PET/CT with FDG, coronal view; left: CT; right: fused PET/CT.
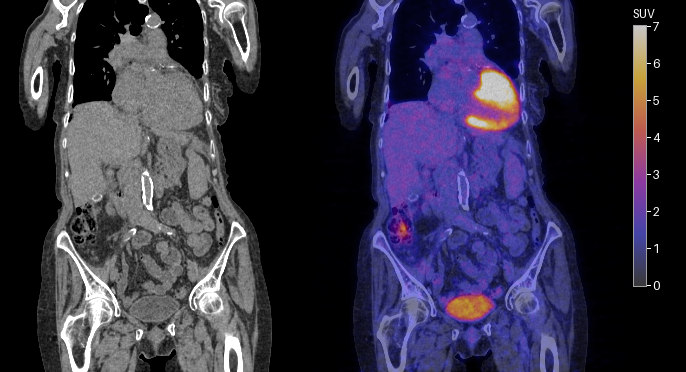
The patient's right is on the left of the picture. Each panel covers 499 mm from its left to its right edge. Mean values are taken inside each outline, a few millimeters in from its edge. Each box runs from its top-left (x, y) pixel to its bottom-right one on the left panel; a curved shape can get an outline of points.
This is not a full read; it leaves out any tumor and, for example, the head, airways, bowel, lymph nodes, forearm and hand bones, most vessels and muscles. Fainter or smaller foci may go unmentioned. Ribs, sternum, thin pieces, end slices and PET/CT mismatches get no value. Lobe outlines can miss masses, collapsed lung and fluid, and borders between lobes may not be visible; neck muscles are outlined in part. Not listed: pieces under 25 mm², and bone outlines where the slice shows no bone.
The plane lies in the middle of the trunk.
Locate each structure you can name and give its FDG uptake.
The urinary bladder is at (129, 296) to (178, 320), peak SUV 5.7 in this picture. Gallbladder: (106, 177) to (114, 187). Liver, (67, 114) to (140, 206) and (154, 129) to (184, 142) and (106, 169) to (112, 176), SUVmean 1.9. Right lower lobe at (80, 100) to (92, 101). Right middle lobe (73, 58) to (114, 101): SUVmean 0.5, well below the liver. The left upper lobe is at (149, 0) to (203, 77), SUVmean 0.5, well below the liver. The right upper lobe is at (74, 0) to (137, 62), SUVmean 0.4, well below the liver. Pancreas, (157, 156) to (170, 176) and (131, 163) to (139, 172), SUVmean 1.6, below the liver. The spleen is at (185, 144) to (209, 198), SUVmean 1.8, similar to the liver. Stomach, (157, 136) to (180, 173), SUVmean 1.6, below the liver. Myocardium outline (167, 71) (181, 73) (196, 94) (201, 106) (201, 118) (198, 122) (193, 124) (190, 121) (196, 119) (199, 112) (199, 106) (193, 97) (193, 91) (178, 82) (173, 82) (167, 87) (163, 78) (163, 74) and outline (153, 91) (167, 91) (168, 108) (171, 116) (178, 121) (179, 125) (163, 112) (152, 94) and (185, 123) to (189, 127): SUVmean 5.8, well above the liver. The left atrium is at (132, 64) to (140, 71). The right atrium is at (112, 73) to (148, 112), SUVmean 1.7, similar to the liver. Left ventricle (152, 76) to (198, 126): SUVmean 5.2, well above the liver. The right ventricle is at (141, 93) to (177, 127), SUVmean 3.7, above the liver. The aorta is at (141, 170) to (152, 202) and (147, 14) to (159, 25) and (145, 70) to (154, 81), SUVmean 1.4, below the liver. The left iliac artery is at (157, 222) to (174, 233) and (186, 259) to (190, 267). Left common iliac artery: (147, 205) to (152, 210). Right iliac artery at (122, 228) to (135, 240) and (112, 254) to (115, 258). The left iliac vein is at (138, 213) to (159, 232), SUVmean 1.5, below the liver. The left external iliac vein is at (188, 268) to (194, 281). Right external iliac vein at (110, 267) to (117, 279). Right common iliac vein: (130, 217) to (137, 225). Inferior vena cava, (124, 168) to (140, 207) and (119, 113) to (135, 123), SUVmean 1.5, below the liver. The portal and splenic vein is at (104, 160) to (118, 165) and (155, 161) to (159, 165). Pulmonary artery (117, 31) to (163, 58): SUVmean 1.6, below the liver. Left gluteus medius (236, 239) to (251, 296): SUVmean 0.8. Right gluteus medius (55, 251) to (69, 317): SUVmean 0.8. The left gluteus minimus is at (224, 250) to (237, 299), SUVmean 0.8. Right gluteus minimus, (68, 256) to (82, 312), SUVmean 0.8. The left iliopsoas is at outline (223, 246) (221, 253) (209, 271) (198, 280) (195, 279) (190, 261) (194, 261) (199, 266) (204, 266) (211, 262) and (214, 319) to (223, 333), SUVmean 1.2. Right iliopsoas, (84, 257) to (114, 281), SUVmean 1.5. Left ilium and acetabulum outline (232, 221) (237, 222) (243, 228) (245, 235) (237, 238) (231, 244) (223, 270) (219, 276) (217, 290) (206, 292) (201, 299) (196, 301) (196, 307) (192, 309) (190, 307) (190, 293) (197, 282) (207, 275) (218, 260) (228, 242): SUVmean 1.3. Left pubic bone: (167, 323) to (173, 335). The right ilium and acetabulum are at outline (62, 230) (67, 232) (69, 240) (82, 262) (114, 295) (119, 308) (118, 316) (115, 315) (115, 308) (110, 308) (112, 307) (111, 305) (102, 301) (89, 302) (85, 299) (86, 287) (77, 263) (67, 251) (57, 246) (57, 236), SUVmean 1.4. Right inferior pubic (ischiopubic) ramus: (136, 329) to (142, 339). Left femur (224, 332) to (242, 371) and (199, 292) to (223, 313): SUVmean 0.8. Right femur (60, 298) to (111, 371): SUVmean 0.8. The left humerus is at (223, 0) to (248, 60), SUVmean 0.6. Right humerus (31, 66) to (42, 98): SUVmean 0.4. The left scapula is at (208, 0) to (224, 21). Right scapula outline (53, 0) (58, 0) (64, 6) (75, 1) (67, 11) (66, 22) (63, 27) (56, 27) (57, 23) (62, 20) (62, 13) (54, 5): SUVmean 1.2. Vertebra: (138, 0) to (144, 2). Right ribs at (77, 3) to (82, 12) and (71, 33) to (75, 40) and (69, 59) to (73, 73) and (68, 85) to (72, 102) and (63, 113) to (68, 125) and (63, 138) to (65, 147). The left ribs are at (202, 11) to (205, 22) and (204, 37) to (206, 45) and (204, 59) to (206, 73) and (204, 83) to (207, 100) and (205, 110) to (210, 123) and (210, 140) to (213, 155).
There is also increased uptake at (85, 224) to (89, 232) (peak SUV 4.9 in this picture), outside the named organs.